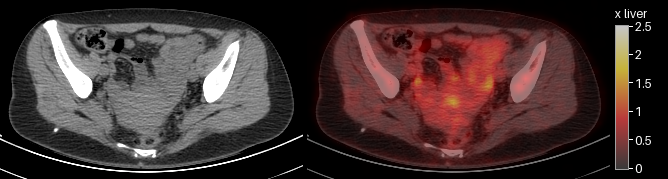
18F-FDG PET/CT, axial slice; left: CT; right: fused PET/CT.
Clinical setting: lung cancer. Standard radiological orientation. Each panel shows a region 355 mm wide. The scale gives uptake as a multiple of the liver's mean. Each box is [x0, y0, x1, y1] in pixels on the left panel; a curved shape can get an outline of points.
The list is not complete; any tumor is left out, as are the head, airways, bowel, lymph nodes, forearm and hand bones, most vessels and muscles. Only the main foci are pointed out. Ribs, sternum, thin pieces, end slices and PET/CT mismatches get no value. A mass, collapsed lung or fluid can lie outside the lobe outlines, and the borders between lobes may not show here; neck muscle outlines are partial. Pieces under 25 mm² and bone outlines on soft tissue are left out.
The slice passes through the pelvis.
[{"structure": "left external iliac artery", "location": "[190, 63, 193, 68]"}, {"structure": "left external iliac vein", "location": "[187, 69, 196, 80]"}, {"structure": "right external iliac vein", "location": "[100, 66, 108, 76]"}, {"structure": "left gluteus maximus", "location": "outline 263,88 267,96 267,107 261,116 241,126 213,133 190,146 178,145 192,128 222,111 246,104", "uptake": "mean uptake 0.3 times the liver's"}, {"structure": "right gluteus maximus", "location": "outline 38,91 59,109 99,124 113,146 60,127 46,118 38,107", "uptake": "mean uptake 0.3 times the liver's"}, {"structure": "left gluteus medius", "location": "[224, 41, 264, 106]", "uptake": "mean uptake 0.3 times the liver's"}, {"structure": "right gluteus medius", "location": "outline 33,42 37,44 46,69 74,102 75,108 60,104 38,89 27,56 29,45", "uptake": "mean uptake 0.3 times the liver's"}, {"structure": "left gluteus minimus", "location": "[227, 43, 249, 94]", "uptake": "mean uptake 0.3 times the liver's"}, {"structure": "right gluteus minimus", "location": "outline 42,33 47,35 51,52 70,86 70,91 59,82 43,57"}, {"structure": "left iliopsoas", "location": "[194, 33, 234, 74]", "uptake": "mean uptake 0.3 times the liver's"}, {"structure": "right iliopsoas", "location": "[64, 41, 100, 76]", "uptake": "mean uptake 0.3 times the liver's"}, {"structure": "left ilium", "location": "[203, 41, 238, 102]", "uptake": "mean uptake 0.6 times the liver's"}, {"structure": "right ilium", "location": "outline 51,20 55,22 56,32 69,60 91,82 90,91 85,97 75,92 57,61 50,35 43,26", "uptake": "mean uptake 0.5 times the liver's"}, {"structure": "coccyx or lowest sacrum", "location": "[124, 145, 157, 156]"}]